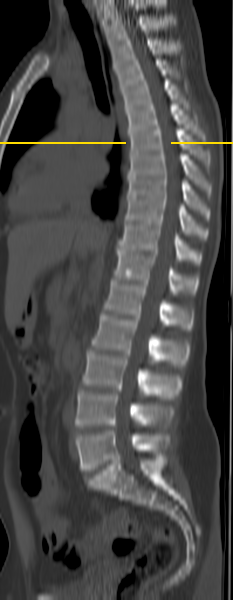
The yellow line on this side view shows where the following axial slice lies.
Level: T7.
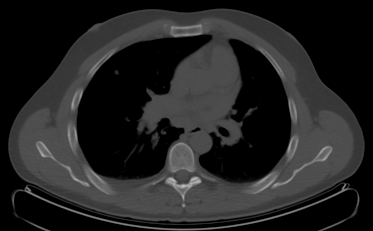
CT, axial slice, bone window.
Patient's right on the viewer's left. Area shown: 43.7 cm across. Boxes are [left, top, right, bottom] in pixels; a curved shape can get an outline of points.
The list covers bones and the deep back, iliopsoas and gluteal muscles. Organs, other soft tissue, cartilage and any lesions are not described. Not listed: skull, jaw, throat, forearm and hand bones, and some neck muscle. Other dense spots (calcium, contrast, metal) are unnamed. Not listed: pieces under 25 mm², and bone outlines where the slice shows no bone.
| Structure | Location |
|---|---|
| T7 | [169, 143, 194, 172] and outline 198,178 200,182 194,184 185,192 183,200 180,193 173,186 165,182 167,179 177,184 187,184 |
| part of T8 | [168, 178, 175, 181] and [190, 177, 197, 181] |
| left rib 4 | [258, 47, 284, 79] |
| left rib 5 | [289, 99, 296, 122] |
| left rib 6 | [287, 137, 297, 161] |
| left rib 7 | [246, 172, 276, 193] |
| left rib 8 | [197, 169, 215, 181] |
| right rib 4 | [87, 50, 114, 78] |
| right rib 5 | [72, 90, 81, 109] |
| right rib 6 | [68, 125, 76, 153] |
| right rib 7 | [87, 169, 112, 193] |
| right rib 8 | [137, 174, 166, 190] |
| sternum | [171, 24, 201, 36] |
| left scapula | outline 325,146 330,146 331,151 324,160 314,161 304,166 289,181 272,187 276,182 287,180 295,170 311,161 |
| right scapula | outline 38,141 46,146 55,159 68,166 78,179 87,182 88,185 75,180 65,167 52,158 42,156 37,148 |
| left paraspinal muscles | [187, 187, 220, 206] |
| right paraspinal muscles | [142, 187, 178, 208] |